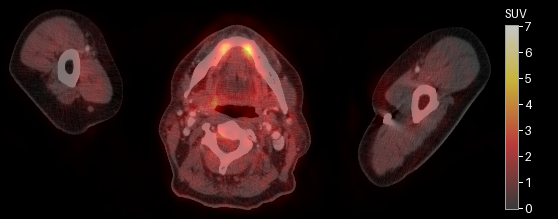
FDG PET/CT, transverse slice; fused image.
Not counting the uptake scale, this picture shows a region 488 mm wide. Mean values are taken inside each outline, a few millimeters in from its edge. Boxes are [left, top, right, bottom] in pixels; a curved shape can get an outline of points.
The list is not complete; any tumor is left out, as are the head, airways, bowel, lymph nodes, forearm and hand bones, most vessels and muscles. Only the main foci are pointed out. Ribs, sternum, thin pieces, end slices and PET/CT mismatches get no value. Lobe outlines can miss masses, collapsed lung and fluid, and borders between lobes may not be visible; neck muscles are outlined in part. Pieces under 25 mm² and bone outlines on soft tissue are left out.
Level of the upper cervical spine.
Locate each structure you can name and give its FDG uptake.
Anatomy and uptake:
- Left humerus: [411, 83, 437, 122]; SUVmean 1.3
- Right humerus: [58, 48, 79, 86]; SUVmean 0.4
- Cervical vertebra: outline 228,121 236,122 245,132 251,130 256,138 245,154 228,162 223,174 220,172 220,158 201,141 206,135 203,124 208,122 217,148 226,155 234,152 240,146 240,139 218,132 218,126; SUVmean 1.9
Focal uptake at the level of the upper neck, over 4 cm in front of the spine, at [242, 44, 253, 57]: peak SUV 5.4 in this picture. There is a focus of increased uptake at the level of the upper neck, over 4 cm in front of the spine, near the midline (peak SUV 4.2 in this picture), at [220, 44, 229, 54].